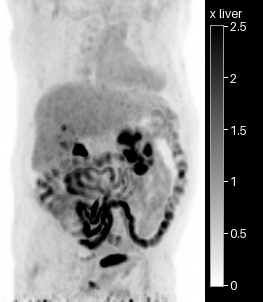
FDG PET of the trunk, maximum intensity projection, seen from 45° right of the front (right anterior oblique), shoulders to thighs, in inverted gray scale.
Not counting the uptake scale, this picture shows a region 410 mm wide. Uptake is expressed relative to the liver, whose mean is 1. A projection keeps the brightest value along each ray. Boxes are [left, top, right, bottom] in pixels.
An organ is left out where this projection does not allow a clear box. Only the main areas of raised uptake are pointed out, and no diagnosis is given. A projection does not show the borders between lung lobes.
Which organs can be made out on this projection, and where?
Organs that stand out:
- Heart: [94, 56, 167, 102]; peak uptake 1.1 times the liver's mean
- Liver: [29, 80, 137, 177]; projected value about 1.1 x the liver's mean
- Right kidney: [48, 116, 84, 175]; peak above 2.5 times the liver's mean, the top of the scale
- Left kidney: [111, 124, 157, 182]; peak above 2.5 times the liver's mean, the top of the scale
- Urinary bladder: [97, 251, 131, 270]; peak above 2.5 times the liver's mean, the top of the scale
Further increased uptake at [73, 194, 113, 250], [107, 199, 148, 247], [63, 174, 85, 195], [40, 186, 53, 200], [82, 166, 91, 180] and [163, 211, 173, 220] (brightest of these: peak above 2.5 times the liver's mean, the top of the scale) lies outside the named organs, though on this projection it may overlap them.